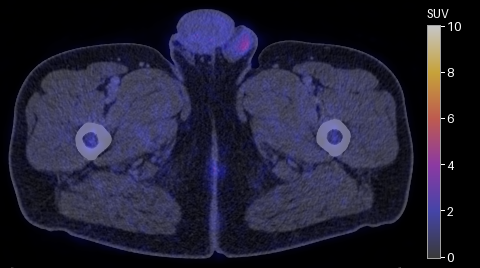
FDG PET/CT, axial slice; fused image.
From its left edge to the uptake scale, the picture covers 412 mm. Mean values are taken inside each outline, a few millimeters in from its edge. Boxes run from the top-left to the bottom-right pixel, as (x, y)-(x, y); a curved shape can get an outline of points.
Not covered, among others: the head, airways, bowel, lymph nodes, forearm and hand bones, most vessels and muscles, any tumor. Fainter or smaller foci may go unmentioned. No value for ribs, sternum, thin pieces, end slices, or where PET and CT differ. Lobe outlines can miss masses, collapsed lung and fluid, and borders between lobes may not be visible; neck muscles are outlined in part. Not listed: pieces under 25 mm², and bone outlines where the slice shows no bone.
Level of the upper thighs, below the pelvic bones.
Outlined structures:
Left gluteus maximus: (250, 167)-(367, 229); mean SUV 0.6
Right gluteus maximus: (61, 175)-(177, 231); mean SUV 0.6
Left femur: (317, 119)-(350, 155); mean SUV 1.1
Right femur: (75, 122)-(110, 159); mean SUV 1.2